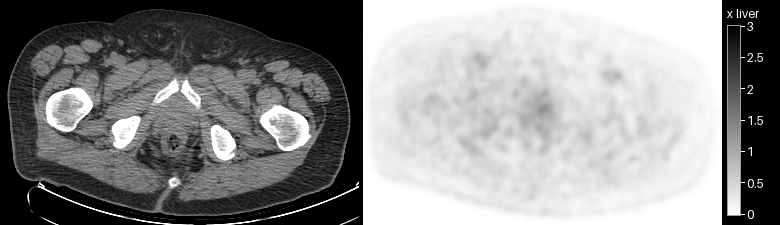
PET/CT with FDG, axial view; CT on the left, PET in inverted gray scale on the right.
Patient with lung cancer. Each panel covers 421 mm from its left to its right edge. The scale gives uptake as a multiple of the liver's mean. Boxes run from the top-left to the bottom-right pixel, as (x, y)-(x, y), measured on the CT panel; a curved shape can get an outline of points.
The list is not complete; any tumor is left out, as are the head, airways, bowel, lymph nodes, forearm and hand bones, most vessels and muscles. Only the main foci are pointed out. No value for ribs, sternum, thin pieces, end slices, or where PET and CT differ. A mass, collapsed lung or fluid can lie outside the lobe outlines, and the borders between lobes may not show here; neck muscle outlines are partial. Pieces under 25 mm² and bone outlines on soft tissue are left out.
The slice passes through the pelvis.
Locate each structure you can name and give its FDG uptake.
| Structure | Location | Uptake |
|---|---|---|
| left gluteus maximus | (183, 155)-(300, 199) | mean uptake 0.3 times the liver's |
| right gluteus maximus | (39, 130)-(154, 192) | mean uptake 0.4 times the liver's |
| left iliopsoas | (259, 87)-(282, 105) | mean uptake 0.3 times the liver's |
| right iliopsoas | (78, 70)-(97, 90) | mean uptake 0.4 times the liver's |
| left ischium | (211, 125)-(234, 160) | mean uptake 0.6 times the liver's |
| left pubic bone | (181, 80)-(200, 108) | - |
| right ischium | (112, 116)-(139, 148) | mean uptake 0.8 times the liver's |
| right pubic bone | (153, 80)-(177, 103) | - |
| coccyx or lowest sacrum | (169, 178)-(179, 186) | - |
| left femur | (260, 106)-(309, 150) | mean uptake 0.4 times the liver's |
| right femur | (46, 88)-(92, 131) | mean uptake 0.5 times the liver's |